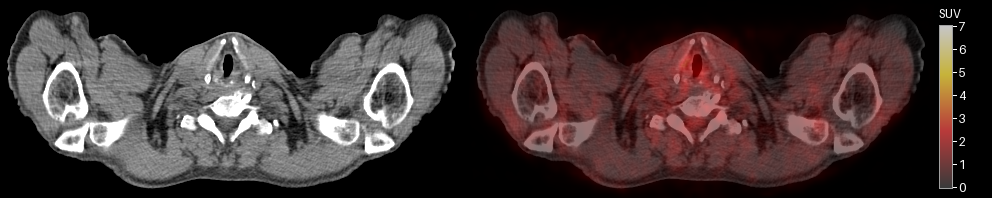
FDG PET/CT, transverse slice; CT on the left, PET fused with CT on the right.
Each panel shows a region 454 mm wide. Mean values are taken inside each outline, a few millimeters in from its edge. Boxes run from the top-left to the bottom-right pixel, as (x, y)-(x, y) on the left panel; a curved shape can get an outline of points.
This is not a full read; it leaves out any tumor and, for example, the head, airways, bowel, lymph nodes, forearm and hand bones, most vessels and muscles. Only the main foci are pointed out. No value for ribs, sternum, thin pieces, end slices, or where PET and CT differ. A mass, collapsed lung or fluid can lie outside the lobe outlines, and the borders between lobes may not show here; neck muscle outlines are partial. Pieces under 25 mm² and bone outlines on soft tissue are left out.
The slice passes through the lower neck.
Left deep back muscles (part) (235, 134)-(263, 162): SUVmean about 0.9. Right deep back muscles (part) (185, 132)-(215, 159): SUVmean about 1.2. The left clavicle is at (315, 113)-(359, 144), SUVmean about 1.2. The right clavicle is at (89, 116)-(132, 146), SUVmean about 0.8. The left humerus is at (363, 64)-(412, 128), SUVmean about 0.6. The right humerus is at (42, 62)-(87, 124), SUVmean about 0.8. The left scapula is at (365, 131)-(393, 153), SUVmean about 0.6. Right scapula (56, 119)-(90, 152): SUVmean about 0.8. Vertebrae (parts of two levels) (204, 92)-(258, 116) and (241, 114)-(271, 133) and (181, 115)-(195, 128) and (199, 115)-(214, 123) and (198, 118)-(224, 143) and (230, 123)-(251, 140): SUVmean about 1.2.